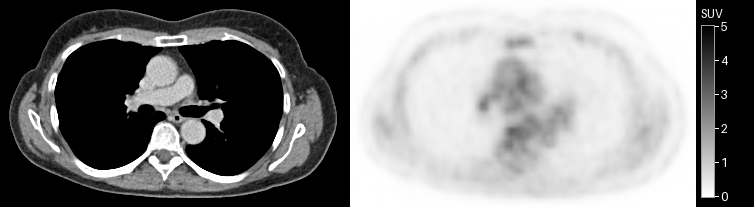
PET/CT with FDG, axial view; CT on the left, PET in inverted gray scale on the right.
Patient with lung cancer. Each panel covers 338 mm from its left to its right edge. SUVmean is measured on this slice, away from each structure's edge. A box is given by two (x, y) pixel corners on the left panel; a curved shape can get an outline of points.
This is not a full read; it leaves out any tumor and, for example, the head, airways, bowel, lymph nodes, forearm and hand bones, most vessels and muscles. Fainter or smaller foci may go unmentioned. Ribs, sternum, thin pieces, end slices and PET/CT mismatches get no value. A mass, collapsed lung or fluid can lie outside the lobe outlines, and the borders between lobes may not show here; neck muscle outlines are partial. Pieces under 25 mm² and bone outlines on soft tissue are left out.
The slice passes through the chest.
| Structure | Location | Uptake |
|---|---|---|
| lower lobe of the left lung | (186, 120)-(276, 175) | mean SUV 0.5 |
| lower lobe of the right lung | (69, 111)-(164, 169) | mean SUV 0.5 |
| upper lobe of the left lung | (180, 40)-(282, 127) | mean SUV 0.4 |
| upper lobe of the right lung | (55, 40)-(161, 143) | mean SUV 0.3 |
| aorta | (146, 56)-(176, 86) and (180, 119)-(205, 144) | mean SUV 1.8 |
| pulmonary artery | (134, 74)-(193, 106) and (209, 110)-(224, 124) | mean SUV 1.9 |
| left paraspinal muscles | (169, 168)-(201, 187) | mean SUV 0.8 |
| right paraspinal muscles | (132, 167)-(161, 186) | mean SUV 1.0 |
| left scapula | (269, 124)-(304, 169) | - |
| right scapula | (28, 110)-(58, 150) | - |
| sternum | (155, 35)-(187, 45) | - |
| vertebrae (parts of two levels) | (151, 124)-(179, 150) and (171, 157)-(179, 161) and (149, 159)-(181, 178) | mean SUV 2.5 |
| right ribs | (108, 36)-(121, 39) and (61, 45)-(79, 59) and (49, 74)-(56, 90) and (51, 107)-(57, 130) and outline (149, 145) (151, 148) (149, 155) (128, 172) (98, 176) (86, 172) (77, 164) (77, 161) (94, 170) (114, 170) (136, 160) | - |
| left ribs | (223, 34)-(250, 44) and (272, 59)-(284, 76) and (283, 94)-(288, 113) and (272, 128)-(282, 150) and outline (180, 148) (194, 164) (209, 173) (228, 177) (242, 174) (244, 176) (234, 181) (212, 180) (208, 176) (201, 175) (185, 162) (179, 154) | - |